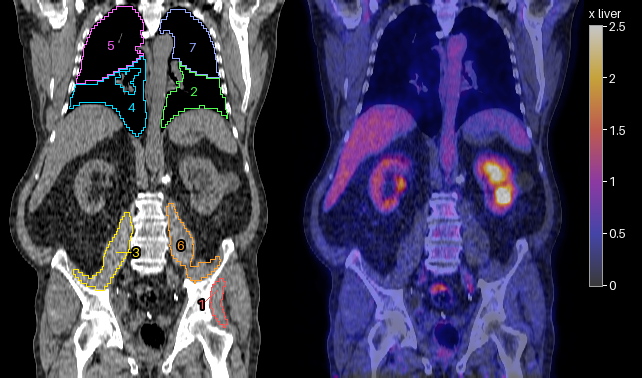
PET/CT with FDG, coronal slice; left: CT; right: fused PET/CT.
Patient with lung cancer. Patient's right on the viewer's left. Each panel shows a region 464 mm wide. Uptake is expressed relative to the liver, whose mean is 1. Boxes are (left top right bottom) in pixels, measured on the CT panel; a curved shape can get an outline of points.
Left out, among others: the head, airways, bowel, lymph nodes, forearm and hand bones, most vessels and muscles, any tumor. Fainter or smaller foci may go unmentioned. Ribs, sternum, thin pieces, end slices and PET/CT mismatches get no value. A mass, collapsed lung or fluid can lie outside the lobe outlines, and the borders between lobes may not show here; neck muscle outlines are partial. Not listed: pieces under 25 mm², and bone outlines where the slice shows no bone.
The plane lies in the middle of the trunk.
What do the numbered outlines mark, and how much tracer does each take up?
1: left gluteus minimus, mean uptake 0.4 times the liver's
2: left lower lobe, mean uptake 0.3 times the liver's
3: right iliopsoas, mean uptake 0.4 times the liver's
4: right lower lobe, mean uptake 0.3 times the liver's
5: right upper lobe, mean uptake 0.3 times the liver's
6: left iliopsoas, mean uptake 0.3 times the liver's
7: left upper lobe, mean uptake 0.3 times the liver's
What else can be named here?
Left kidney: (179 156 222 215); mean uptake 1.9 times the liver's
Right kidney: (73 159 113 215); mean uptake 1.1 times the liver's
Liver: outline 83,103 98,103 99,106 106,106 107,109 112,109 115,115 118,116 122,127 114,130 111,136 103,136 102,140 99,140 88,152 83,152 82,155 74,155 73,158 70,158 56,175 50,190 47,191 43,199 39,200 35,208 30,208 32,194 42,177 44,162 56,140 56,131 60,122 67,118 72,109 82,106; here 1.0 times the whole liver's mean
Right middle lobe: (86 81 96 83)
Spleen: (169 109 236 152); mean uptake 0.6 times the liver's
Aorta: (144 34 173 171); mean uptake 0.8 times the liver's
Left iliac vein: (166 269 176 283)
Pulmonary artery: (173 66 181 77)
Left gluteus medius: (224 256 248 324); mean uptake 0.4 times the liver's
Right gluteus medius: (45 275 63 324); mean uptake 0.5 times the liver's
Right gluteus minimus: (62 278 79 321); mean uptake 0.5 times the liver's
Left ilium, acetabulum and ischium: outline 229,237 233,244 233,252 219,274 214,278 208,297 211,318 209,321 202,321 201,324 192,325 192,330 195,334 194,340 192,343 182,346 175,353 170,362 170,371 164,374 162,371 164,359 174,352 176,334 187,308 189,297 185,281 192,281 195,284 196,281 210,278 216,269 220,268 223,261 223,241 228,241; mean uptake 0.3 times the liver's
Right ilium and acetabulum: outline 58,250 64,250 68,268 81,284 84,284 85,287 91,287 92,291 107,291 108,302 121,334 122,346 111,346 109,341 111,340 112,331 103,321 90,321 89,318 82,318 83,303 76,293 75,287 72,286 62,271 59,271 58,268 52,268 51,262; mean uptake 0.5 times the liver's
Right ischium: (128 359 137 374)
Sacrum: (134 266 160 274)
Left clavicle: (209 0 215 2)
Left femur: (189 316 232 377); mean uptake 0.3 times the liver's
Right femur: (73 316 112 377); mean uptake 0.3 times the liver's
Left humerus: (230 0 258 18); mean uptake 0.2 times the liver's
Right humerus: (37 0 66 18); mean uptake 0.3 times the liver's
Left scapula: outline 229,6 231,6 234,16 238,16 239,19 248,19 249,96 244,111 242,111 242,103 245,96 245,81 242,74 239,44 228,18 and (215 0 222 11); mean uptake 0.4 times the liver's
Right scapula: (49 6 67 27) and (75 0 82 11) and (50 81 53 96); mean uptake 0.5 times the liver's
Vertebrae (parts of 7 levels): (141 0 163 8) and (143 9 160 21) and (146 22 158 33) and (139 194 153 196) and (158 194 162 196) and (135 200 163 218) and (133 222 167 240) and (132 244 167 261); mean uptake 0.7 times the liver's
Right ribs: (116 0 124 2) and (95 16 101 21) and (83 28 88 36) and (78 44 82 49) and (75 56 80 61) and (72 69 77 74) and (68 81 73 93) and (62 103 66 115) and (51 131 54 140)
Left ribs: (194 9 203 21) and (210 28 214 36) and (215 44 219 49) and (217 56 221 61) and (219 69 223 77) and (222 84 226 93) and (226 103 230 115) and (233 128 237 136) and (245 162 248 171)
On PET there is increased uptake at (191 162 209 183) and (201 187 216 202), in or next to the left kidney (brightest of these: peak over 2.5 x liver, where the scale ends).